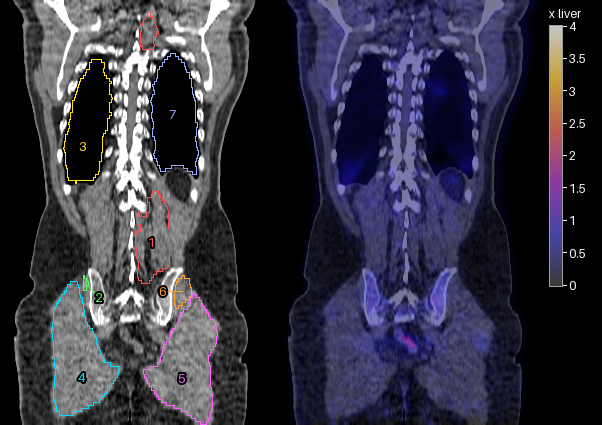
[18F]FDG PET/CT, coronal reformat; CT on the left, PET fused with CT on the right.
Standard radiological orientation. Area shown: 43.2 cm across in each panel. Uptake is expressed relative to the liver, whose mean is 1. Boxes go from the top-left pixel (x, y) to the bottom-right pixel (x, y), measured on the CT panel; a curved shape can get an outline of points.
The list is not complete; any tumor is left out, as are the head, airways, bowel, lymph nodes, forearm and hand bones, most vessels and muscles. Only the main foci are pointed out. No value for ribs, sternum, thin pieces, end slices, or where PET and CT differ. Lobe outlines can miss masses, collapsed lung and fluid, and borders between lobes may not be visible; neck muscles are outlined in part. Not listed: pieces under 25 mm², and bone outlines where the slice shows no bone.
The plane lies in the back part of the trunk.
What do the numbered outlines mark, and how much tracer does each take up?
1: left deep back muscles, mean uptake 0.3 times the liver's
2: right gluteus medius
3: right lower lobe, mean uptake 0.3 times the liver's
4: right gluteus maximus, mean uptake 0.3 times the liver's
5: left gluteus maximus, mean uptake 0.3 times the liver's
6: left gluteus medius, mean uptake 0.3 times the liver's
7: left lower lobe, mean uptake 0.3 times the liver's
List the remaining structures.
Right deep back muscles: (87, 187) to (128, 293) and (115, 16) to (134, 55); mean uptake 0.4 times the liver's
Left ilium: (157, 269) to (182, 324); mean uptake 0.8 times the liver's
Right ilium: (89, 269) to (105, 324); mean uptake 0.8 times the liver's
Sacrum: (101, 287) to (158, 324); mean uptake 0.6 times the liver's
Left scapula: outline (212, 0) (226, 0) (227, 8) (222, 8) (218, 12) (203, 37) (211, 69) (211, 86) (210, 90) (206, 90) (204, 81) (209, 80) (209, 66) (206, 53) (202, 49) (200, 34) (190, 33) (189, 30) (176, 30) (173, 22) (178, 22) (180, 28) (189, 25) (190, 28) (198, 31) (199, 28) (203, 28) (206, 24); mean uptake 0.2 times the liver's
Right scapula: outline (45, 0) (63, 0) (67, 18) (75, 28) (83, 28) (84, 25) (89, 25) (90, 28) (91, 25) (97, 24) (97, 16) (100, 19) (99, 30) (86, 30) (85, 33) (84, 30) (77, 30) (72, 37) (59, 84) (60, 99) (57, 96) (57, 84) (64, 53) (70, 40) (70, 31) (67, 25) (59, 18) (56, 9) (48, 5); mean uptake 0.3 times the liver's
Vertebrae (parts of 16 levels): (138, 16) to (139, 21) and (135, 28) to (138, 36) and (132, 41) to (139, 52) and (116, 50) to (121, 55) and (126, 50) to (153, 65) and (117, 66) to (131, 77) and (138, 66) to (146, 74) and (121, 75) to (128, 90) and (138, 78) to (142, 90) and (124, 94) to (127, 105) and (137, 97) to (140, 105) and (121, 112) to (126, 124) and (136, 112) to (139, 121) and (116, 125) to (125, 146) and (133, 125) to (142, 149) and (130, 144) to (142, 168) and (115, 147) to (126, 168) and (115, 166) to (142, 190) and (116, 181) to (120, 193) and (138, 181) to (145, 196) and (122, 191) to (141, 208) and (119, 203) to (122, 208) and (142, 203) to (145, 211) and (130, 212) to (134, 227) and (129, 231) to (131, 246) and (131, 253) to (134, 268) and (130, 269) to (133, 280); mean uptake 0.4 times the liver's
Right ribs: (85, 47) to (115, 52) and (75, 62) to (85, 71) and (109, 62) to (117, 68) and (113, 75) to (120, 83) and (68, 81) to (76, 93) and (115, 94) to (121, 99) and (64, 103) to (69, 115) and (115, 106) to (120, 118) and (60, 122) to (65, 133) and (112, 125) to (117, 133) and (106, 147) to (111, 155) and (57, 150) to (61, 161) and (102, 172) to (109, 177) and (64, 184) to (69, 193)
Left ribs: (168, 34) to (184, 43) and (155, 50) to (167, 55) and (181, 53) to (194, 61) and (150, 66) to (154, 71) and (191, 72) to (199, 80) and (144, 78) to (150, 86) and (195, 91) to (202, 102) and (142, 97) to (148, 102) and (198, 109) to (202, 121) and (142, 112) to (147, 121) and (199, 128) to (203, 140) and (143, 128) to (148, 136) and (146, 150) to (151, 158) and (199, 156) to (203, 171) and (146, 169) to (152, 177) and (192, 187) to (197, 202)